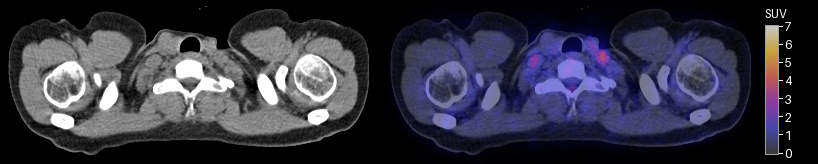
PET/CT with FDG, transverse slice; CT on the left, PET fused with CT on the right.
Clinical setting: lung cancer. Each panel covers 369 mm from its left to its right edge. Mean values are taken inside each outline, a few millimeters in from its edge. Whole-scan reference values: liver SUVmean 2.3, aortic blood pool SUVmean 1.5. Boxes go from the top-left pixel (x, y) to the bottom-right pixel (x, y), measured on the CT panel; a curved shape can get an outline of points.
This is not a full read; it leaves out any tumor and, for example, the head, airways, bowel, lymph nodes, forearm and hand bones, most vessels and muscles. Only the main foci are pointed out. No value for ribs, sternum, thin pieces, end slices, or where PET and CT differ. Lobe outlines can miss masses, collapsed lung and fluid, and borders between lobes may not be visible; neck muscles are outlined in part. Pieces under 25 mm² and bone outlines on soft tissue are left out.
Level of the thoracic inlet.
Structures:
Left thyroid lobe: (200, 41) to (212, 52)
Right thyroid lobe: (172, 38) to (182, 53)
Left deep back muscles: (197, 94) to (220, 117); SUVmean 1.0
Right deep back muscles: (158, 94) to (182, 116); SUVmean 0.8
Left clavicle: (258, 75) to (280, 103); SUVmean 0.5
Right clavicle: (98, 82) to (117, 109); SUVmean 0.7
Left humerus: (294, 55) to (335, 101); SUVmean 0.5
Right humerus: (44, 61) to (85, 108); SUVmean 0.5
Left scapula: (308, 109) to (327, 124) and (276, 67) to (286, 96); SUVmean 0.8
Right scapula: (51, 113) to (73, 128) and (95, 74) to (101, 86); SUVmean 1.0
Vertebrae (parts of two levels): (175, 60) to (202, 76) and (197, 72) to (202, 77) and (186, 78) to (225, 94) and (154, 80) to (182, 93) and (187, 103) to (193, 114)
Left rib: (217, 77) to (233, 87)